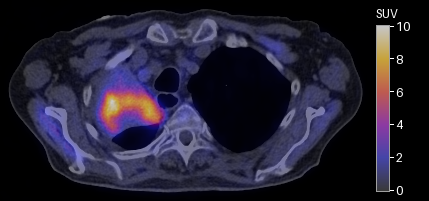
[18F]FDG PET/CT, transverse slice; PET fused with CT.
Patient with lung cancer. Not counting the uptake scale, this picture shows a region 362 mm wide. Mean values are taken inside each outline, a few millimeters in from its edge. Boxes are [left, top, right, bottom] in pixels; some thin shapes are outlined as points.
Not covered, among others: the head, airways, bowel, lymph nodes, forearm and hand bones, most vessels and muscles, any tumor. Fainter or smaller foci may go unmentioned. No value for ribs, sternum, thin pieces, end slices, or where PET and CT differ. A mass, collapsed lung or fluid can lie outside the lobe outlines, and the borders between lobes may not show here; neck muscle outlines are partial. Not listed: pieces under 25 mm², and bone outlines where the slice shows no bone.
Chest.
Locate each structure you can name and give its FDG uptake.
The left lower lobe is at [223, 142, 256, 150]. Left upper lobe [189, 48, 288, 144]: SUVmean about 0.2. Right upper lobe at [114, 127, 151, 147]. Left deep back muscles [191, 150, 218, 169]: SUVmean about 0.6. Right deep back muscles, [154, 151, 182, 172], SUVmean about 0.5. Left clavicle, [191, 20, 216, 42], SUVmean about 0.7. Right clavicle [147, 24, 170, 42]: SUVmean about 0.7. Left scapula at outline 308,107 322,107 324,110 310,121 306,138 289,154 286,160 288,169 282,173 269,171 258,179 257,173 261,166 267,169 275,165 303,137. Right scapula, outline 48,106 64,109 72,140 97,159 115,162 119,173 112,165 101,166 90,158 83,160 82,172 71,170 75,152 65,139 60,122 45,112, SUVmean about 1.0. Sternum at [179, 27, 193, 36] and [169, 28, 177, 36]. The vertebrae (parts of two levels) are at [168, 105, 199, 126] and outline 194,125 198,125 202,140 213,145 214,150 197,147 191,151 187,163 180,151 173,147 158,157 154,155 157,148 171,138 171,130, SUVmean about 1.1. The right ribs are at [106, 48, 131, 67] and [83, 88, 90, 106] and [86, 124, 97, 138] and outline 165,126 168,128 168,133 164,140 144,157 120,158 114,155 114,153 139,150 148,146 162,134. Left ribs: [226, 37, 247, 47] and [266, 53, 282, 70] and [291, 79, 299, 95] and [280, 110, 293, 127] and [203, 125, 210, 138].
An area of increased uptake lies in the chest, right of the midline, covering [97, 78, 165, 133]; peak SUV 9.9 in this picture.